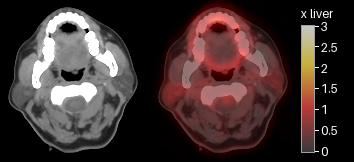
[18F]FDG PET/CT, transverse slice; CT on the left, PET fused with CT on the right.
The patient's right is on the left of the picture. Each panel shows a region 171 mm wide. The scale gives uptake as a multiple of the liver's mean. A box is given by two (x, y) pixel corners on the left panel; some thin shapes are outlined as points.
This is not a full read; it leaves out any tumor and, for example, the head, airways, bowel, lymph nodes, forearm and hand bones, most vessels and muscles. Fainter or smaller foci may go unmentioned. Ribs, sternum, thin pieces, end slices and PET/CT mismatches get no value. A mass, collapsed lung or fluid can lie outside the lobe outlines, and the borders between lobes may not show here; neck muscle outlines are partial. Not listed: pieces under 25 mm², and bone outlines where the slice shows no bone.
Level of the upper cervical spine.
| Structure | Location |
|---|---|
| cervical vertebrae (parts of two levels) | (87, 83)-(95, 93) and (53, 83)-(92, 103) and (51, 92)-(56, 102) |